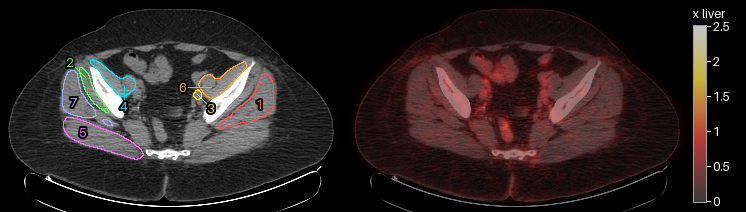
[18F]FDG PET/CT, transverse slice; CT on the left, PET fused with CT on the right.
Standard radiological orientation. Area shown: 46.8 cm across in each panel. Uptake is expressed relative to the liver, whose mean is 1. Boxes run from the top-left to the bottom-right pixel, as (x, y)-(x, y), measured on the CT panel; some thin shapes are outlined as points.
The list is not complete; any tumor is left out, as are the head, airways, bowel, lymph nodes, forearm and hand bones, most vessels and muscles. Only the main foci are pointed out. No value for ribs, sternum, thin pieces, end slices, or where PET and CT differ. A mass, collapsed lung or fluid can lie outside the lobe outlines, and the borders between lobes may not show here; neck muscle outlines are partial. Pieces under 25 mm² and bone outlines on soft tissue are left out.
Pelvis.
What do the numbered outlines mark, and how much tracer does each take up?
1: left gluteus medius, mean uptake 0.3 times the liver's
2: right gluteus minimus, mean uptake 0.4 times the liver's
3: left iliac vein
4: right iliopsoas, mean uptake 0.3 times the liver's
5: right gluteus maximus, mean uptake 0.3 times the liver's
6: left iliopsoas, mean uptake 0.3 times the liver's
7: right gluteus medius, mean uptake 0.3 times the liver's
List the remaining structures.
Right iliac artery: (137, 80)-(142, 86)
Right iliac vein: (133, 89)-(141, 98)
Left gluteus maximus: (192, 122)-(267, 162); mean uptake 0.2 times the liver's
Left gluteus minimus: outline (252, 69) (261, 71) (252, 91) (242, 102) (229, 109) (229, 105) (243, 90); mean uptake 0.3 times the liver's
Left ilium: outline (253, 62) (240, 93) (215, 119) (208, 122) (205, 112) (210, 102) (230, 88); mean uptake 0.4 times the liver's
Right ilium: outline (90, 68) (94, 68) (121, 99) (123, 104) (121, 117) (116, 116) (98, 94); mean uptake 0.5 times the liver's
Sacrum: (146, 150)-(189, 159)